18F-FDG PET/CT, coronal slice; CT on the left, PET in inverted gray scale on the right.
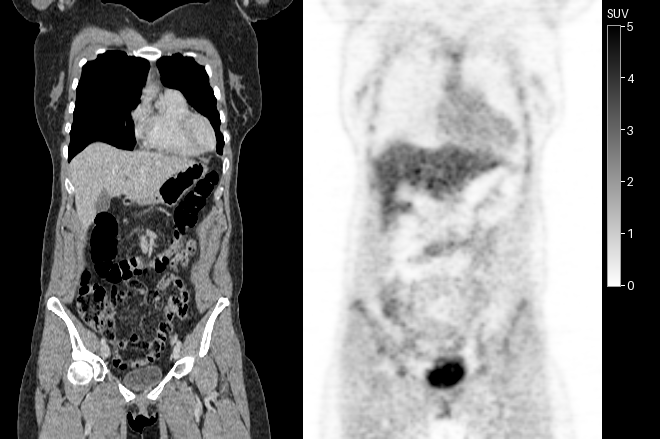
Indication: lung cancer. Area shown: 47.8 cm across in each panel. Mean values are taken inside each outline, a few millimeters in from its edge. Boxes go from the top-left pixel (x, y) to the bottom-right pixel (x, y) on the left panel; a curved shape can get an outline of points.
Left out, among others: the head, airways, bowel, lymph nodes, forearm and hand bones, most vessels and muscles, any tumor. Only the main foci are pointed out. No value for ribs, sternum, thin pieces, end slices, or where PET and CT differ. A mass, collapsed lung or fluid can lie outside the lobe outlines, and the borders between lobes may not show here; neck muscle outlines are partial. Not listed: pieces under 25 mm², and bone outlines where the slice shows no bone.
The plane lies in the front part of the trunk.
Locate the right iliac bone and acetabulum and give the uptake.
Outline (50, 296) (55, 296) (59, 300) (84, 348) (102, 360) (106, 368) (106, 376) (102, 380) (95, 380) (93, 368) (90, 369) (87, 363) (76, 361) (72, 357) (73, 347) (68, 326) (61, 316) (48, 309) (48, 298); mean SUV 1.9.
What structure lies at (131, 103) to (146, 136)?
Right atrium, mean SUV 1.5, below the liver.
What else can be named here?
Left external iliac or femoral vein: (172, 345) to (180, 359)
Upper lobe of the left lung: outline (173, 54) (192, 58) (198, 66) (202, 66) (207, 75) (208, 85) (216, 99) (214, 106) (219, 118) (218, 130) (222, 135) (223, 141) (221, 153) (217, 151) (217, 137) (210, 120) (198, 112) (179, 89) (168, 87) (162, 82) (157, 60) (163, 56) (172, 56); mean SUV 0.4, well below the liver
Sternum: (135, 47) to (159, 59)
Right gluteus medius: (37, 321) to (58, 376); mean SUV 1.1
Bladder: (123, 366) to (161, 391); peak above the display maximum of SUV 5
Gallbladder: (95, 189) to (109, 211); mean SUV 1.9, below the liver
Right ventricle: (144, 94) to (200, 155); mean SUV 1.6, below the liver
Right gluteus minimus: (53, 315) to (69, 361); mean SUV 1.2
Left ribs: (186, 53) to (195, 55) and (205, 66) to (211, 76) and (214, 86) to (219, 98) and (219, 111) to (224, 121) and (224, 133) to (228, 142) and (223, 158) to (228, 172)
Stomach with its contents: (146, 161) to (206, 205); mean SUV 0.5, well below the liver
Pulmonary artery: (165, 90) to (177, 93)
Left iliopsoas muscle: (182, 308) to (212, 354) and (195, 373) to (214, 395); mean SUV 1.1
Left gluteus minimus: (211, 319) to (222, 352) and (218, 356) to (222, 363); mean SUV 1.1
Left ventricle: (191, 120) to (211, 147); mean SUV 1.5, below the liver
Right pubis: (119, 385) to (134, 400)
Right femur: (67, 360) to (92, 384); mean SUV 1.1
Right iliac artery: (100, 338) to (105, 344)
Middle lobe of the right lung: (74, 94) to (136, 149); mean SUV 0.5, well below the liver
Upper lobe of the right lung: (76, 51) to (148, 100); mean SUV 0.4, well below the liver
Left iliac bone: outline (220, 296) (227, 298) (228, 305) (225, 305) (216, 313) (207, 350) (205, 354) (200, 355) (198, 353) (200, 352) (204, 330); mean SUV 1.9
Right iliopsoas muscle: (69, 315) to (99, 352) and (68, 388) to (83, 404); mean SUV 1.2
Left external iliac artery: (175, 340) to (181, 346)
Aorta: (143, 88) to (150, 93)
Left gluteus medius: (217, 315) to (237, 359); mean SUV 1.2
Right external iliac or femoral vein: (100, 343) to (108, 357); mean SUV 1.6, below the liver
Liver: (70, 143) to (194, 234); mean SUV 2.8
Heart muscle: (179, 113) to (216, 151); mean SUV 1.4, below the liver
Left acetabulum and pubis: outline (184, 356) (192, 356) (193, 358) (190, 370) (179, 378) (176, 376) (168, 378) (155, 399) (149, 399) (147, 397) (149, 392) (164, 380) (175, 362); mean SUV 1.8
Lower lobe of the right lung: (68, 116) to (112, 160); mean SUV 0.6, well below the liver
Right ribs: (96, 49) to (104, 53) and (79, 58) to (85, 67) and (73, 79) to (76, 89) and (69, 101) to (73, 112) and (65, 124) to (70, 132) and (63, 144) to (67, 157) and (65, 178) to (73, 192)